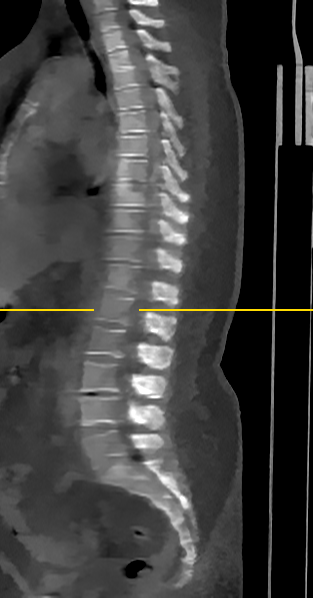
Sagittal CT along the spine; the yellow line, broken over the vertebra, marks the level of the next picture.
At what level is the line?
The slice is at L1.
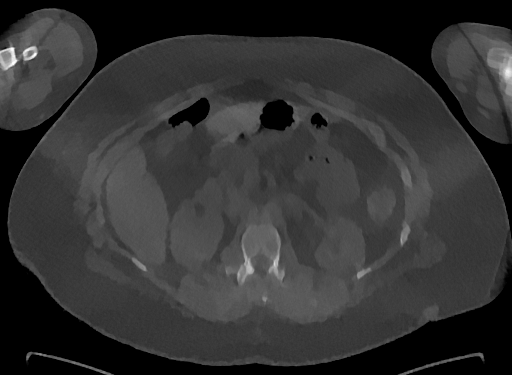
CT, axial slice, bone window.
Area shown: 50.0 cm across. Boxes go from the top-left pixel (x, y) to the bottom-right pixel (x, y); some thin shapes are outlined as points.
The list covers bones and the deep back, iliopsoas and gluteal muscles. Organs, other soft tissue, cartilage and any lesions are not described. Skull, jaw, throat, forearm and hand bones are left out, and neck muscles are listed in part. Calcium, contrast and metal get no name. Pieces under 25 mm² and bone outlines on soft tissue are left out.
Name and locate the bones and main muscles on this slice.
The L1 vertebra is at (226, 224) to (286, 284). The left rib 9 is at (401, 169) to (411, 185). Left rib 10: (400, 223) to (410, 245). Left rib 11: (356, 268) to (370, 278). Right rib 11: (129, 255) to (146, 270). Left paraspinal muscles: (271, 276) to (342, 319). Right paraspinal muscles at (183, 279) to (256, 319). Left psoas muscle: (283, 240) to (296, 264). Right psoas muscle at (224, 239) to (237, 261).